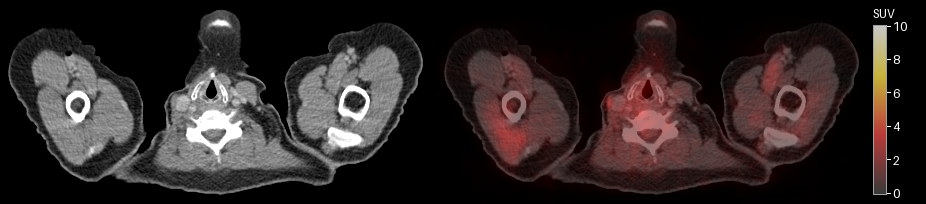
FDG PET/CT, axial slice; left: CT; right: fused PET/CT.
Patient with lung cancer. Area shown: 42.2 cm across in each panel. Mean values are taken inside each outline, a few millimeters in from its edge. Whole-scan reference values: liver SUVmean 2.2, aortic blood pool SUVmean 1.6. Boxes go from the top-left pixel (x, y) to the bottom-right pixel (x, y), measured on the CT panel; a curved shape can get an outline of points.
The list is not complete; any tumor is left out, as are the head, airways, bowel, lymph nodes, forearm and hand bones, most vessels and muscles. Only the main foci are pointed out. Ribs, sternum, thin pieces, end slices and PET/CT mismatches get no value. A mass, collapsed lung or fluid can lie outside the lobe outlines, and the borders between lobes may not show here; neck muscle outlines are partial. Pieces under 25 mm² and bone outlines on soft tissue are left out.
Level of the middle cervical spine.
Anatomy and uptake:
- Left deep back muscles (part): (225, 143) to (246, 164); SUVmean about 1.2
- Right deep back muscles (part): (180, 146) to (204, 164); SUVmean about 1.4
- Left humerus: (338, 85) to (369, 120); SUVmean about 0.8
- Right humerus: (66, 90) to (89, 122); SUVmean about 1.2
- Left scapula: (328, 128) to (362, 147); SUVmean about 0.9
- Cervical vertebrae (parts of two levels): (203, 111) to (216, 116) and (187, 112) to (241, 153)